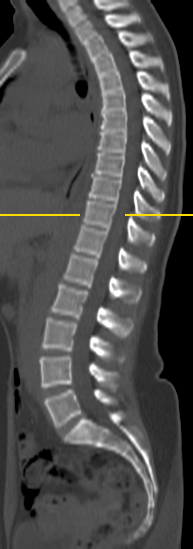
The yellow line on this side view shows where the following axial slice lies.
The line crosses the T11 vertebral body.
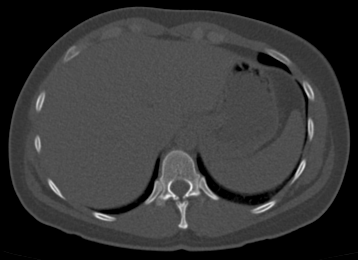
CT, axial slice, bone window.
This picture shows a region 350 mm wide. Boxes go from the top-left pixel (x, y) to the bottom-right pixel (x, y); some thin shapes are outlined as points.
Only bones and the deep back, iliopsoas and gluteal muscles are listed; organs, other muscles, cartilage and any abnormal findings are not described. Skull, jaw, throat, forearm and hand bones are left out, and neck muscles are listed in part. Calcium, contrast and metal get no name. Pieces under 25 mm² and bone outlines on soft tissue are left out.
Structures:
Part of T10: (175, 200) to (188, 227)
T11: (157, 151) to (199, 204)
Left rib 6: (267, 49) to (291, 65)
Left rib 7: (303, 82) to (313, 101)
Left rib 8: (307, 119) to (313, 141)
Left rib 9: (289, 160) to (305, 185)
Left rib 10: (250, 202) to (274, 213)
Left rib 11: (199, 177) to (217, 199)
Right rib 6: (64, 46) to (79, 61)
Right rib 7: (35, 93) to (43, 112)
Right rib 8: (35, 136) to (40, 153)
Right rib 9: (49, 179) to (65, 199)
Right rib 10: (93, 213) to (116, 221)
Right rib 11: (146, 181) to (161, 203)
Left paraspinal muscles: (187, 202) to (242, 233)
Right paraspinal muscles: (124, 205) to (177, 233)